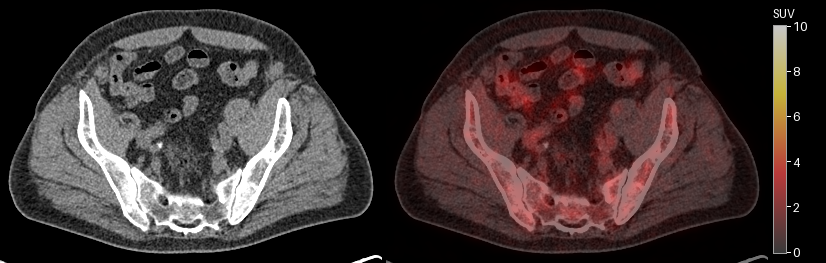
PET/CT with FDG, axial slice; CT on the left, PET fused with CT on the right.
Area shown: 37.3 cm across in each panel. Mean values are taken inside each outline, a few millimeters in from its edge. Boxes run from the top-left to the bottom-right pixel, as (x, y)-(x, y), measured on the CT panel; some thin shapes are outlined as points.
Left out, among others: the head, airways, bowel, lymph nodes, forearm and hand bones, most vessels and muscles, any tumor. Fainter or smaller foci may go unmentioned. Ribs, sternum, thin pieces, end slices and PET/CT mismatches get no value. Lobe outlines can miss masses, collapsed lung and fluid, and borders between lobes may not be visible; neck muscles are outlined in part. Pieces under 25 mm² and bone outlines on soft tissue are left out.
Pelvic level.
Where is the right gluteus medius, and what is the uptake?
Outline (57, 99) (62, 103) (58, 129) (62, 146) (80, 166) (104, 179) (112, 190) (112, 197) (43, 177) (32, 166) (32, 144) (40, 119) (46, 107); mean SUV 0.8.
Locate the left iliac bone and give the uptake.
Outline (280, 98) (289, 103) (292, 129) (289, 145) (273, 163) (250, 211) (238, 223) (231, 223) (229, 218) (242, 177) (240, 172) (268, 142); mean SUV 1.9.
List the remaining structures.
Right paraspinal muscles: (159, 229)-(172, 235)
Right iliac artery: (145, 123)-(164, 135)
Right iliac vein: (137, 130)-(152, 146)
Left iliac artery: (217, 123)-(227, 132)
Sacrum: (131, 167)-(239, 234); mean SUV 1.9
Left gluteus medius: outline (314, 101) (324, 107) (332, 123) (341, 152) (338, 171) (265, 194) (280, 172) (310, 142) (313, 134) (311, 103); mean SUV 0.8
Right gluteus minimus: outline (69, 93) (76, 101) (76, 135) (95, 161) (96, 169) (85, 165) (69, 149) (63, 135) (63, 101); mean SUV 0.9
Left iliopsoas muscle: (223, 79)-(287, 152); mean SUV 1.0
Left iliac vein: (219, 132)-(233, 149)
Left gluteus maximus: outline (330, 183) (338, 184) (341, 189) (335, 202) (282, 215) (252, 232) (239, 232) (243, 224) (273, 201) (308, 187); mean SUV 0.6
Right iliopsoas muscle: (86, 86)-(136, 152); mean SUV 1.3
Left gluteus minimus: (277, 99)-(310, 166); mean SUV 0.9
Right gluteus maximus: outline (39, 181) (75, 190) (99, 201) (122, 218) (133, 234) (117, 234) (57, 208) (40, 194); mean SUV 0.7
Right iliac bone: outline (80, 90) (90, 99) (99, 142) (109, 152) (124, 159) (130, 169) (138, 205) (145, 215) (144, 229) (123, 214) (105, 172) (80, 142) (77, 132); mean SUV 1.8